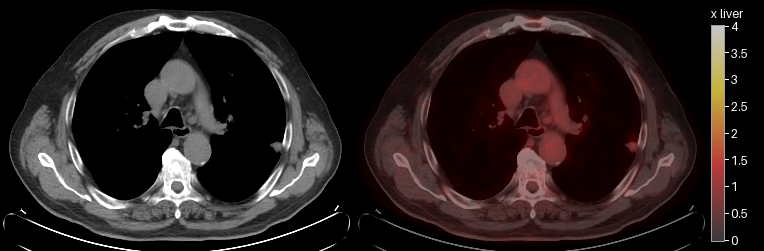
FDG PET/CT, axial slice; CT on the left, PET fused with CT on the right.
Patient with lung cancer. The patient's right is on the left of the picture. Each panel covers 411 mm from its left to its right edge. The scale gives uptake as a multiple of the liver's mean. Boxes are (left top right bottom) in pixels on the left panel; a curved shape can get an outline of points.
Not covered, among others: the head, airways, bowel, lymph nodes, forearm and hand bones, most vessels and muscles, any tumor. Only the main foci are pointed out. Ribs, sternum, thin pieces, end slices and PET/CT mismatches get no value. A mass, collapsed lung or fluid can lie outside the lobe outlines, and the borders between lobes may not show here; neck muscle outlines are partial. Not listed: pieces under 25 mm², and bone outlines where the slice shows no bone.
Thoracic level.
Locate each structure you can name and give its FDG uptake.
Left lower lobe, (198 146 271 201), mean uptake 0.2 times the liver's. Right lower lobe outline 168,133 170,141 162,151 159,171 155,180 141,194 119,199 98,185 94,177 106,177 127,165 146,159 160,148: mean uptake 0.2 times the liver's. The left upper lobe is at (185 33 284 167), mean uptake 0.2 times the liver's. The right upper lobe is at (72 33 182 176), mean uptake 0.2 times the liver's. Aorta (161 60 196 94) and (184 133 211 164): mean uptake 0.8 times the liver's. Pulmonary artery: (196 96 213 127). Left deep back muscles, (182 202 211 219), mean uptake 0.3 times the liver's. Right deep back muscles (139 201 173 219): mean uptake 0.3 times the liver's. Left scapula: outline 315,154 318,155 318,159 314,165 306,166 298,178 282,191 277,194 271,194 272,191 283,188 296,178 302,169 304,160. Right scapula: outline 40,153 46,154 52,160 67,186 82,195 89,196 90,199 84,198 67,188 51,167 41,163 38,157. The sternum is at (165 17 192 30). The vertebrae (parts of two levels) are at (166 155 184 160) and (148 159 202 204) and (175 210 179 217), mean uptake 0.6 times the liver's. Right ribs at (106 32 133 47) and (66 96 75 122) and (69 143 81 172) and (153 175 161 186) and (92 189 125 208). Left ribs: (223 30 235 37) and (272 70 288 98) and (282 124 291 148) and outline 277,169 281,169 281,171 276,181 259,200 255,201 260,195 259,189 and (191 175 196 183).